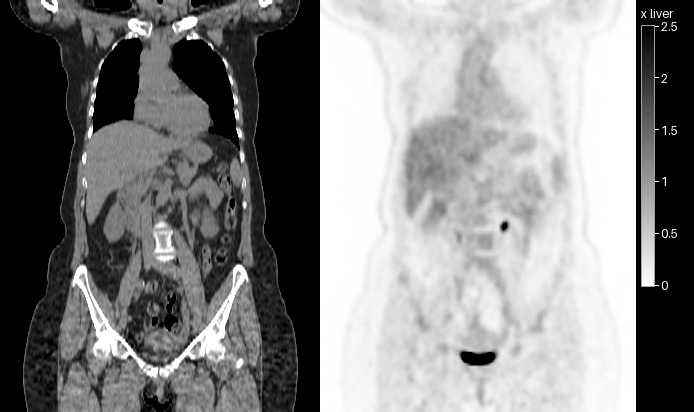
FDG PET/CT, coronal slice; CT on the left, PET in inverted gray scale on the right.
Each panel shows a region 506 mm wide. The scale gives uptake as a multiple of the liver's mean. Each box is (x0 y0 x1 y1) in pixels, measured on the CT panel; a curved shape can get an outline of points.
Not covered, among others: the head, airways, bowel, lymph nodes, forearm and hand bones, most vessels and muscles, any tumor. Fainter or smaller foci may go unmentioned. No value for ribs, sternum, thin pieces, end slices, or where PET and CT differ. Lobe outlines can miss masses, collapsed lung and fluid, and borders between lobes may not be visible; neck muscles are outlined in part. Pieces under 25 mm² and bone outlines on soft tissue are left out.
The plane lies in the middle of the trunk.
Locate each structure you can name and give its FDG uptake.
Urinary bladder (143 350 179 364): peak above 2.5 times the liver's mean, the top of the scale. Left kidney at (200 212 217 236). The right kidney is at (103 206 123 242). The liver is at (86 122 189 224), here 1.0 times the whole liver's mean. The left lower lobe is at (210 112 238 146). Right middle lobe, (93 87 136 127), mean uptake 0.3 times the liver's. Left upper lobe, (173 41 232 121), mean uptake 0.2 times the liver's. Right upper lobe (97 41 141 90): mean uptake 0.2 times the liver's. The pancreas is at (177 162 195 186) and (133 175 152 199), mean uptake 0.6 times the liver's. The spleen is at (230 159 240 183), mean uptake 0.8 times the liver's. The stomach is at (183 140 212 164), mean uptake 0.6 times the liver's. Myocardium at outline 180,91 186,91 187,94 195,94 196,97 201,97 208,106 209,127 200,136 176,136 167,127 165,109 169,109 171,112 175,127 179,131 184,131 185,134 193,134 194,131 198,131 205,124 204,109 196,99 180,99 179,102 173,99 174,94 179,94. The right atrium is at (133 87 159 127), mean uptake 0.8 times the liver's. The left ventricle is at (166 100 204 133), mean uptake 0.6 times the liver's. The right ventricle is at (158 109 166 127). Aorta (139 47 170 102) and (155 181 170 205): mean uptake 0.7 times the liver's. Left iliac artery at (171 265 179 277). Right iliac artery at (137 278 143 289). Right external iliac artery at (127 315 130 320). The left iliac vein is at (154 259 175 277). Left external iliac vein at (192 321 196 333). Right common iliac vein: (144 256 153 271). Right external iliac vein at (122 315 127 327). Inferior vena cava: (141 200 153 252). The pulmonary artery is at (163 72 179 90), mean uptake 0.7 times the liver's. The left gluteus medius is at (238 281 256 349), mean uptake 0.3 times the liver's. Right gluteus medius (59 287 79 349): mean uptake 0.3 times the liver's. Left gluteus minimus (228 300 241 349): mean uptake 0.3 times the liver's. Right gluteus minimus, (78 293 89 339), mean uptake 0.4 times the liver's. Left iliopsoas, outline 177,237 181,237 184,240 185,246 193,256 198,268 206,306 215,296 216,290 221,286 224,278 231,278 231,289 228,296 203,330 198,330 196,327 180,280 and (215 365 226 380), mean uptake 0.3 times the liver's. The right iliopsoas is at outline 137,253 140,253 140,267 134,292 130,302 124,309 119,330 111,330 106,315 103,314 95,297 92,296 89,278 94,281 95,286 104,293 110,303 115,303 126,268 and (89 359 102 374), mean uptake 0.4 times the liver's. The left hip bone is at outline 236,265 242,265 247,280 243,280 234,293 223,328 223,336 220,339 210,339 204,355 198,355 197,358 190,358 189,355 184,355 179,364 170,371 168,377 160,377 160,368 165,368 166,365 170,365 171,362 179,359 193,340 209,327 221,306 224,305 232,289 233,272, mean uptake 0.5 times the liver's. Right hip bone outline 80,265 84,265 86,268 87,283 91,296 99,306 110,330 114,331 115,334 119,334 138,359 146,362 147,365 152,365 153,368 157,368 155,377 149,377 146,371 139,367 139,362 132,355 128,355 127,358 118,358 117,355 113,355 108,343 99,339 83,290 77,283 73,286 74,275: mean uptake 0.6 times the liver's. Left clavicle at (173 19 195 33). Right clavicle, (129 19 151 36), mean uptake 0.5 times the liver's. Left femur (206 340 224 361) and (237 359 241 367): mean uptake 0.3 times the liver's. The right femur is at (93 340 110 358). Left humerus: (260 0 271 5). The right humerus is at (42 0 56 11). Vertebrae (parts of three levels) at (157 222 165 227) and (154 231 172 252) and (158 256 172 261). Right ribs: (126 34 127 40) and (112 44 116 49) and (99 59 102 68) and (94 78 97 86) and (92 94 94 102) and (89 106 92 118) and (88 128 92 136) and (82 153 85 164) and (83 178 86 186). Left ribs: (208 44 212 49) and (223 59 227 68) and (229 75 232 83) and (233 94 237 105) and (235 109 238 121) and (237 128 241 136) and (240 153 243 161) and (242 178 245 186) and (243 203 245 208).
Further areas of uptake in the abdomen or pelvis: (182 222 187 230); peak above 2.5 times the liver's mean, the top of the scale.